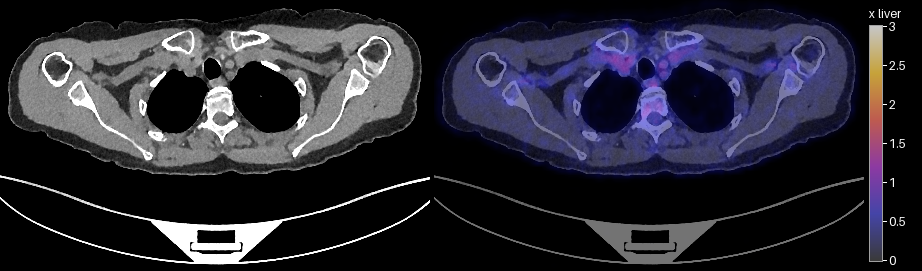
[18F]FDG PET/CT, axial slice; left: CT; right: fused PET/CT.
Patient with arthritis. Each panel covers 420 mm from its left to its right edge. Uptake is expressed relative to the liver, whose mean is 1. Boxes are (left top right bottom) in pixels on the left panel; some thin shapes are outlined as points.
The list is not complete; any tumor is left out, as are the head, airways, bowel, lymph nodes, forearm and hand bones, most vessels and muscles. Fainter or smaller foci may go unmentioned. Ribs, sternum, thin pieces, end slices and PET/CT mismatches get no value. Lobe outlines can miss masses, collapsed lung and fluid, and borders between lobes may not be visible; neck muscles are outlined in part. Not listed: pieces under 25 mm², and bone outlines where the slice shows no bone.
Level of the thoracic inlet.
Structures:
Left upper lobe: (230 61 301 134); mean uptake 0.1 times the liver's
Right upper lobe: (146 69 208 132); mean uptake 0.1 times the liver's
Left deep back muscles: (226 130 251 149); mean uptake 0.4 times the liver's
Right deep back muscles: (189 130 217 152); mean uptake 0.3 times the liver's
Left clavicle: (232 31 266 49); mean uptake 0.4 times the liver's
Right clavicle: (164 31 194 53); mean uptake 0.4 times the liver's
Left humerus: (359 35 390 74); mean uptake 0.3 times the liver's
Right humerus: (43 52 71 85); mean uptake 0.2 times the liver's
Left scapula: outline 354,69 363,72 367,78 363,94 347,101 334,129 308,143 295,157 293,152 298,147 313,136 329,130 338,119; mean uptake 0.4 times the liver's
Right scapula: outline 76,83 82,84 100,120 148,152 151,155 148,160 131,142 107,131 94,112 73,103 69,92; mean uptake 0.4 times the liver's
Vertebra: (207 92 234 116) and outline 205,123 214,124 218,127 226,127 230,123 235,123 237,126 224,136 222,149 218,136 205,128; mean uptake 0.8 times the liver's
Right ribs: (151 71 165 86) and (140 101 147 115) and (149 131 165 140)
Left ribs: (261 61 279 70) and (295 78 305 95) and (297 115 307 129)